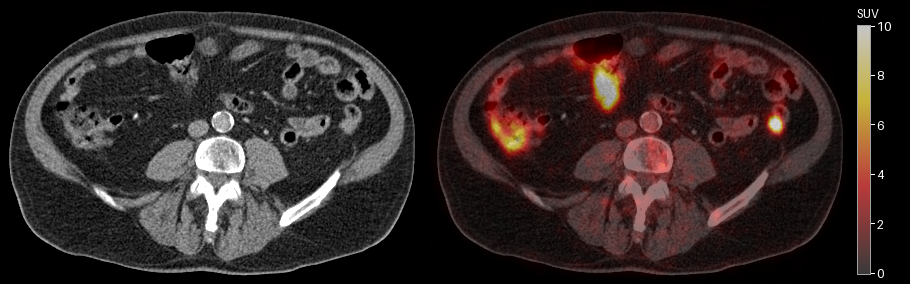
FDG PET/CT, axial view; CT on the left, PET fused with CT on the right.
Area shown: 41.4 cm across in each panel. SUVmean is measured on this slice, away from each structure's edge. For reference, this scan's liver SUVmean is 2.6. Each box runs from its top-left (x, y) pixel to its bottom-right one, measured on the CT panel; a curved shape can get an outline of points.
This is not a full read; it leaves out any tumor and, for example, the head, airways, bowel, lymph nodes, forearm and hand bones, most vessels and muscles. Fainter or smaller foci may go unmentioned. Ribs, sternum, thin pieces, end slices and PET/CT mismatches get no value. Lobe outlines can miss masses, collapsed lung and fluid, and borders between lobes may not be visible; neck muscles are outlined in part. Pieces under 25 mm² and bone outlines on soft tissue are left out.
Lower abdomen, at the iliac crests.
Aorta, (211, 111) to (233, 132), SUVmean 1.9, below the liver. Inferior vena cava (188, 120) to (208, 136): SUVmean 1.4, below the liver. The left deep back muscles are at (218, 202) to (274, 256), SUVmean 0.8. Right deep back muscles (142, 194) to (204, 250): SUVmean 0.9. Left psoas (246, 139) to (284, 185): SUVmean 0.9. Right psoas (149, 140) to (191, 179): SUVmean 1.0. Left ilium outline (335, 169) (339, 171) (338, 179) (324, 198) (290, 224) (280, 227) (283, 214) (318, 191): SUVmean 1.4. Right ilium: (94, 185) to (120, 208). The vertebrae (parts of two levels) are at (195, 137) to (244, 173) and outline (202, 179) (211, 186) (214, 196) (226, 185) (231, 185) (236, 193) (236, 198) (226, 198) (217, 206) (214, 230) (206, 227) (208, 200) (204, 193) (197, 193) and (191, 180) to (197, 192) and (231, 182) to (241, 193), SUVmean 2.0.
There is increased uptake outside the named organs at (164, 58) to (192, 111), (62, 115) to (99, 153), (339, 114) to (354, 133) and (147, 60) to (156, 65) (brightest of these: peak above SUV 10, the top of the scale).